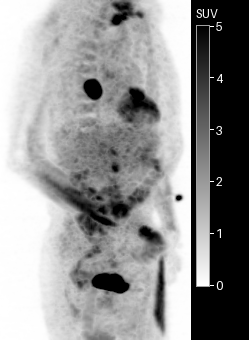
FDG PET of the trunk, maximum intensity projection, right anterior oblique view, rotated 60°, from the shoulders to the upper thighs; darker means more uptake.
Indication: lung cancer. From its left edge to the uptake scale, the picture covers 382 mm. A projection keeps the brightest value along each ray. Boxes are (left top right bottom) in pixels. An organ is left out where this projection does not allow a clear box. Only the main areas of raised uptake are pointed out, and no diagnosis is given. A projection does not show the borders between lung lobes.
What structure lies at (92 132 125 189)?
Left kidney, peak over SUV 5, where the scale ends.
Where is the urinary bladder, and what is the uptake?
At (88 270 131 295); peak over SUV 5, where the scale ends.
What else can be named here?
Right kidney: (63 164 110 228); peak over SUV 5, where the scale ends
Liver: (59 122 167 192); projected value about SUV 2.5
Heart: (95 69 162 126); peak over SUV 5, where the scale ends
A focus of increased uptake lies in the left lung field, in or next to the left lower lobe, at (81 77 103 100); peak over SUV 5, where the scale ends. An area of increased uptake lies in the chest, left of the midline, covering (108 0 144 25); peak over SUV 5, where the scale ends. An area of increased uptake lies in or next to an elbow, forearm or hand, covering (65 192 115 226); peak over SUV 5, where the scale ends. A focus of increased uptake lies in or next to an elbow, forearm or hand, at (138 225 160 241); peak over SUV 5, where the scale ends.
Further increased uptake at (154 261 164 322), (109 200 130 217) and (175 195 182 201) (brightest of these: peak over SUV 5, where the scale ends) lies outside the named organs, though on this projection it may overlap them.